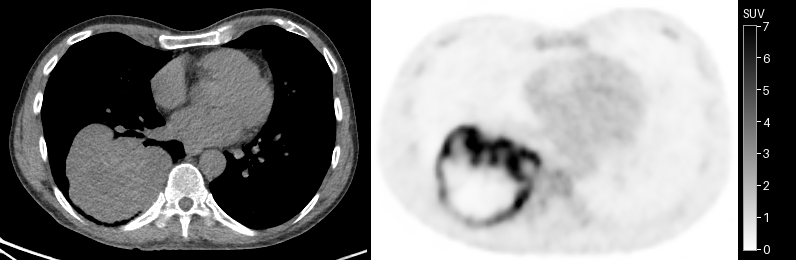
18F-FDG PET/CT, axial view; CT on the left, PET in inverted gray scale on the right.
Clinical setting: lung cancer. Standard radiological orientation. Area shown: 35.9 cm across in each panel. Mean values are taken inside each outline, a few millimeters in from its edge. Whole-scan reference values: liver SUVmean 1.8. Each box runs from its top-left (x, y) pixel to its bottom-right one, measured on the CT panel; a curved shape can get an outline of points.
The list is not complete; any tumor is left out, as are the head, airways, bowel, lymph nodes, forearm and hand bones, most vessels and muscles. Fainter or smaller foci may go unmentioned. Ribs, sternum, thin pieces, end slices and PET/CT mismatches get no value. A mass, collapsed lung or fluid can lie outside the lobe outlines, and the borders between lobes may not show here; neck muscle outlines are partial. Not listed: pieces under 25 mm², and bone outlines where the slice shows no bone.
Thoracic level.
The left lower lobe is at (211, 112) to (334, 228), SUVmean 0.5, well below the liver. The right lower lobe is at outline (51, 76) (76, 82) (126, 109) (154, 109) (162, 116) (163, 123) (144, 131) (138, 125) (120, 119) (93, 118) (82, 122) (72, 133) (63, 155) (64, 186) (61, 191) (52, 174) (41, 118) (44, 90) and (148, 141) to (183, 160), SUVmean 0.4, well below the liver. Right middle lobe, (52, 33) to (170, 109), SUVmean 0.4, well below the liver. The left upper lobe is at (228, 25) to (333, 123), SUVmean 0.3, well below the liver. Myocardium, (218, 74) to (275, 132), SUVmean 1.4, below the liver. Left atrium (168, 109) to (240, 146): SUVmean 1.5, below the liver. The right atrium is at (149, 61) to (187, 109), SUVmean 1.3, below the liver. Left ventricle (211, 88) to (260, 125): SUVmean 1.6, similar to the liver. Right ventricle (198, 49) to (259, 84): SUVmean 1.4, below the liver. Aorta, (200, 150) to (225, 177), SUVmean 1.5, below the liver. Left deep back muscles (189, 219) to (235, 241): SUVmean 0.8. The right deep back muscles are at (136, 220) to (180, 238), SUVmean 0.8. The sternum is at (161, 32) to (219, 48). The vertebrae (parts of two levels) are at (160, 164) to (211, 216) and (180, 217) to (189, 235) and (156, 219) to (162, 225), SUVmean 2.2. Right ribs: (67, 32) to (88, 44) and (43, 56) to (56, 74) and (34, 93) to (42, 113) and (40, 138) to (46, 160) and (55, 189) to (81, 221) and outline (161, 194) (164, 197) (164, 202) (153, 219) (134, 228) (127, 227) (145, 214). The left ribs are at (287, 22) to (307, 36) and (324, 50) to (336, 73) and (334, 99) to (341, 120) and (331, 147) to (339, 167) and outline (208, 194) (226, 215) (248, 229) (251, 234) (238, 231) (219, 220) (206, 203) and (295, 196) to (317, 221).
Increased uptake in the chest, right of the midline, next to the right lower lobe and a right rib covers (65, 125) to (172, 225) (peak above SUV 7, the top of the scale).